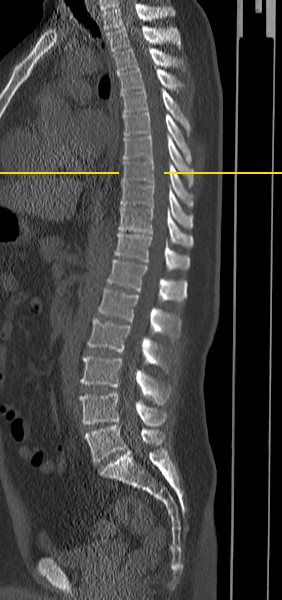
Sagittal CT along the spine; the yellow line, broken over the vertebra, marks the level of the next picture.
Level: T8.
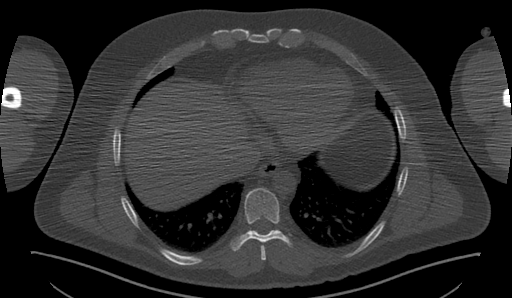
CT, axial slice, bone window.
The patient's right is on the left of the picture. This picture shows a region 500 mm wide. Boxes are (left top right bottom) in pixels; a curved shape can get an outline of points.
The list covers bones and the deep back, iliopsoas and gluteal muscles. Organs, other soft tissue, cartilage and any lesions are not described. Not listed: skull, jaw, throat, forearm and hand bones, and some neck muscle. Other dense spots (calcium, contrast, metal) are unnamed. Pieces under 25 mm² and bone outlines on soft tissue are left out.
Part of T7: (261 246 265 259). The T8 vertebra is at (244 189 279 223) and (231 230 291 249). The left 5th rib is at (354 64 365 74). Left 6th rib at (394 107 405 138). The left 7th rib is at (397 167 407 194). Left 8th rib at (346 221 385 255). The right 5th rib is at (147 67 156 77). Right 6th rib: (114 129 120 163). Right 7th rib: (121 196 139 228). The right 8th rib is at (160 249 202 265). The sternum is at (248 34 268 42). Left humerus: (502 91 510 106). Right humerus: (2 86 22 108). The left deep back muscles are at (269 243 311 268). The right deep back muscles are at (220 241 259 269).